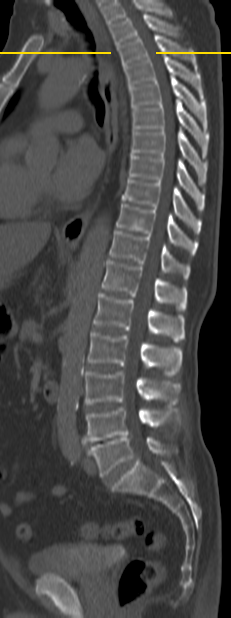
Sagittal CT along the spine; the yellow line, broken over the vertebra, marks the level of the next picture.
The slice is at T3.
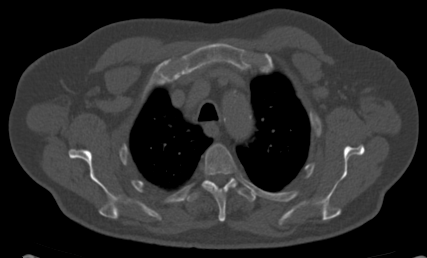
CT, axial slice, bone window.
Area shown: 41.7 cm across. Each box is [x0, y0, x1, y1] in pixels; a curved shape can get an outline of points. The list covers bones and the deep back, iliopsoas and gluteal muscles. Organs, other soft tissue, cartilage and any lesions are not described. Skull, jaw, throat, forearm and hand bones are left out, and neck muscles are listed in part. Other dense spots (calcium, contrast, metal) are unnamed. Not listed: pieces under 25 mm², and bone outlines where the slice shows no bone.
Structures:
T3: [205, 144, 235, 174] and outline 202,184 213,188 221,188 226,193 223,220 219,220 219,205 213,193 207,191
Part of T4: [238, 188, 255, 200] and [224, 178, 237, 191] and [202, 181, 215, 187] and [187, 193, 197, 200]
Left rib 1: [262, 55, 272, 72]
Left rib 2: [310, 113, 320, 137]
Left rib 3: [305, 164, 314, 177]
Left rib 4: outline 237,174 264,192 297,192 297,194 286,201 271,200 263,195 255,194 239,182
Right rib 1: outline 168,59 169,61 164,67 164,74 172,80 163,84 153,84 142,100 145,87 150,81 153,71 159,64
Right rib 2: [121, 144, 127, 164]
Right rib 3: [131, 181, 143, 192]
Right rib 4: [167, 187, 190, 201]
Sternum: [183, 43, 245, 72]
Left scapula: outline 359,145 363,146 363,153 348,159 347,173 330,198 330,204 340,210 338,214 324,219 316,204 304,205 280,221 293,206 307,198 324,197 343,172 343,149
Right scapula: outline 72,148 90,151 94,174 110,192 140,199 159,217 146,213 137,203 122,201 118,203 117,217 100,213 108,201 107,195 90,177 88,164 69,156
Left paraspinal muscles: [227, 195, 252, 215]
Right paraspinal muscles: [185, 193, 217, 218]